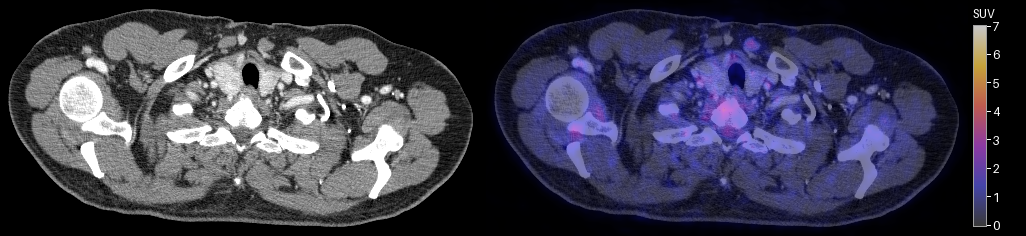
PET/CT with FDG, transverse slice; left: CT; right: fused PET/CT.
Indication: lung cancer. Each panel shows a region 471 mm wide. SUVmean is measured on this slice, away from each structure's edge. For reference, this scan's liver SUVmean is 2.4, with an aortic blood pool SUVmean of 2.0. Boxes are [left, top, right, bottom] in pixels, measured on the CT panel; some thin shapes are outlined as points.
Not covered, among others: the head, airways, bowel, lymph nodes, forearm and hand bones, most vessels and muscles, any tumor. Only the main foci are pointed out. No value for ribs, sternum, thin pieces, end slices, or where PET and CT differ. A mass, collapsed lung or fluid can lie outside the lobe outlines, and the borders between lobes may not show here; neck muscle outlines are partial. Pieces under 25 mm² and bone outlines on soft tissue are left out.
Lower neck and top of the chest.
Left lobe of the thyroid, [259, 69, 278, 95], mean SUV 1.3, below the liver. Right lobe of the thyroid [214, 56, 244, 94]: mean SUV 1.4, below the liver. The left paraspinal muscles are at [245, 149, 279, 185], mean SUV 0.8. The right paraspinal muscles are at [198, 146, 234, 177], mean SUV 0.9. The left clavicle is at [280, 52, 312, 79], mean SUV 0.7. Right clavicle, [163, 55, 195, 82], mean SUV 1.0. The right humerus is at [59, 76, 102, 124], mean SUV 0.6. The left scapula is at outline 384,125 401,132 403,142 397,150 385,155 390,176 377,195 371,197 378,176 377,168 370,160 354,160 352,154 370,144, mean SUV 1.1. Right scapula, [79, 110, 131, 141] and [81, 141, 102, 177], mean SUV 1.3. Vertebrae (parts of two levels) [224, 100, 262, 127] and [200, 128, 234, 145] and [252, 132, 280, 153]: mean SUV 2.0. Right ribs: [174, 103, 192, 114] and [168, 125, 213, 142]. Left ribs at [295, 109, 314, 123] and [265, 126, 319, 153].